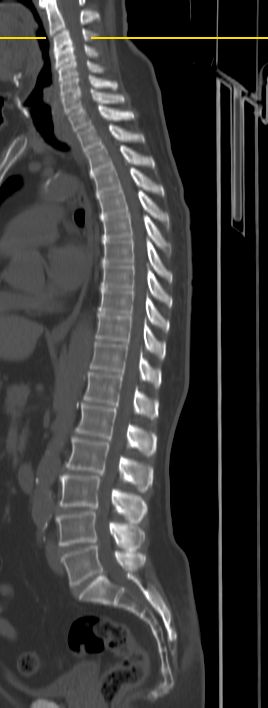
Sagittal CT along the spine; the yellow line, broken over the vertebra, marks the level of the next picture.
The slice is at C3.
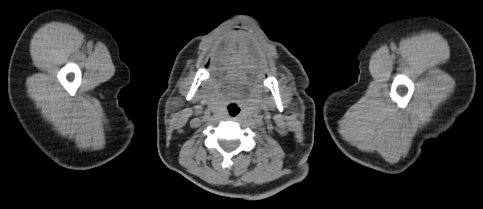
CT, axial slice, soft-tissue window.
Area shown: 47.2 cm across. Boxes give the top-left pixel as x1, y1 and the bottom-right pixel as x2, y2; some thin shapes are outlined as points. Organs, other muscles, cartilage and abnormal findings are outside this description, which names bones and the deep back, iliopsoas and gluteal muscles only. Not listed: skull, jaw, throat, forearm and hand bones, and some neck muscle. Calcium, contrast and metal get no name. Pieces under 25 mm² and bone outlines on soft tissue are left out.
C3 vertebra at x1=204 y1=122 x2=253 y2=167. Left humerus: x1=391 y1=74 x2=413 y2=106. The right humerus is at x1=58 y1=62 x2=80 y2=94.